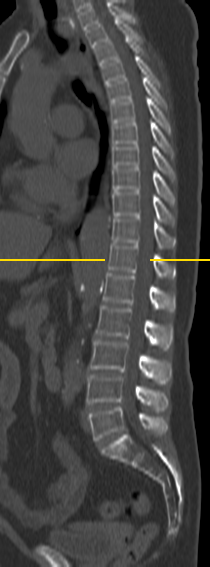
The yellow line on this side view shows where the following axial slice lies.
The line runs through the body of T12.
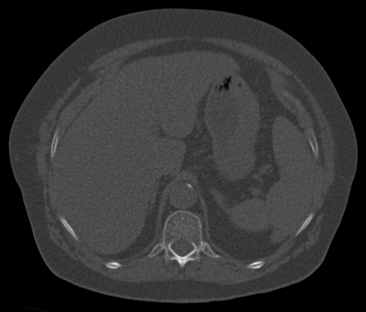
CT, axial slice, bone window.
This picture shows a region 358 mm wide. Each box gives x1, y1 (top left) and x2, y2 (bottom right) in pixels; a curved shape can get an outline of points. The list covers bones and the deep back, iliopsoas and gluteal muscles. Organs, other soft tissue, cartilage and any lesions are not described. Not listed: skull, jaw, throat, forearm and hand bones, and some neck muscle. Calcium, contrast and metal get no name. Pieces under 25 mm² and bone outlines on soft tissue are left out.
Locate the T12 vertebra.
At x1=163 y1=210 x2=202 y2=268.
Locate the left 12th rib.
At x1=202 y1=243 x2=220 y2=257.
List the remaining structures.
Left 9th rib: x1=309 y1=132 x2=317 y2=154
Left 11th rib: x1=247 y1=261 x2=263 y2=268
Right 12th rib: x1=148 y1=244 x2=162 y2=256
Left deep back muscles: x1=186 y1=259 x2=243 y2=281
Right 10th rib: x1=58 y1=215 x2=77 y2=238
Right 11th rib: x1=106 y1=262 x2=119 y2=268
Left 10th rib: x1=297 y1=213 x2=313 y2=234
Right deep back muscles: x1=123 y1=259 x2=177 y2=278
Right 9th rib: x1=50 y1=129 x2=59 y2=155